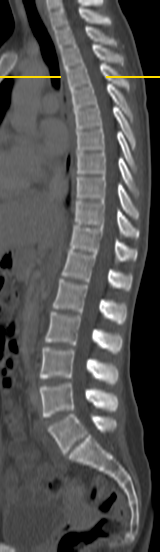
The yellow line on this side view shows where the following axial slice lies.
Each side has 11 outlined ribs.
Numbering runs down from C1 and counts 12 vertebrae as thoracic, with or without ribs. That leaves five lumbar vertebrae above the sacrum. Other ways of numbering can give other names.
The line crosses the T4 vertebral body.
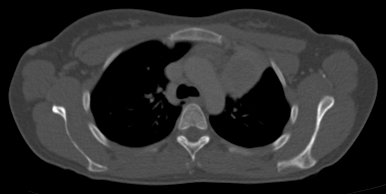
CT, axial slice, bone window.
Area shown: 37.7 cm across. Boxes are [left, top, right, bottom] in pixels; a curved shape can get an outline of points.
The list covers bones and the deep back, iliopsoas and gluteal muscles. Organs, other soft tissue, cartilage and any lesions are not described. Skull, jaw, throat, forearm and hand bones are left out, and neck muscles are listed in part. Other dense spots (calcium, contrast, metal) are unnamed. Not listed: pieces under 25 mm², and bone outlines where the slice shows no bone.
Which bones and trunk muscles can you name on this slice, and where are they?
T4 at [178, 104, 207, 128] and [177, 137, 208, 159]. The left rib 2 is at [272, 61, 285, 85]. Left rib 3 at [291, 106, 297, 124]. Left rib 4 at [272, 134, 288, 150]. The left rib 5 is at [229, 147, 241, 152]. Right rib 2 at [103, 47, 122, 70]. Right rib 3 at [83, 92, 90, 111]. Right rib 4 at [89, 125, 108, 145]. The sternum is at [171, 27, 220, 42]. The left scapula is at outline 324,95 331,95 334,103 323,115 312,147 316,162 306,168 288,166 279,169 279,161 299,153 309,141 317,105. The right scapula is at outline 53,105 64,107 69,135 90,159 105,166 105,169 95,171 88,168 86,158 70,141 63,118 53,112. Left paraspinal muscles at [198, 146, 228, 167]. Right paraspinal muscles: [158, 146, 188, 168].